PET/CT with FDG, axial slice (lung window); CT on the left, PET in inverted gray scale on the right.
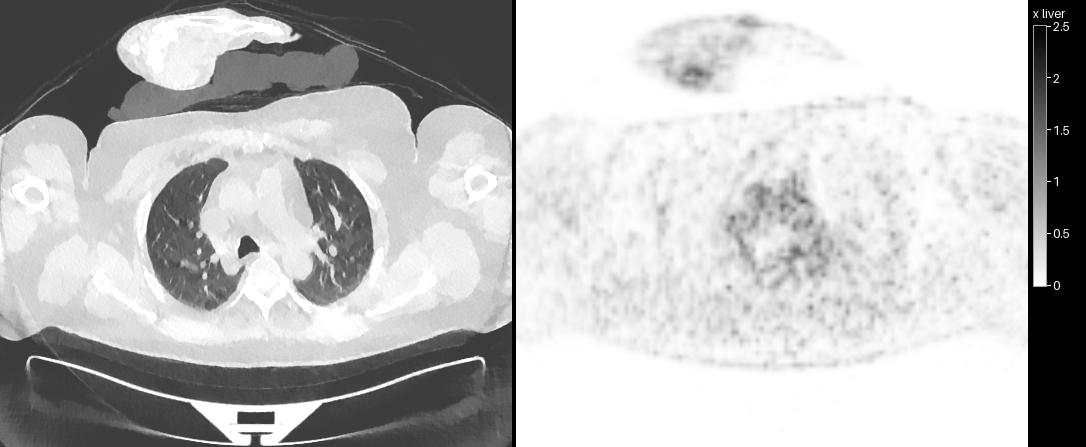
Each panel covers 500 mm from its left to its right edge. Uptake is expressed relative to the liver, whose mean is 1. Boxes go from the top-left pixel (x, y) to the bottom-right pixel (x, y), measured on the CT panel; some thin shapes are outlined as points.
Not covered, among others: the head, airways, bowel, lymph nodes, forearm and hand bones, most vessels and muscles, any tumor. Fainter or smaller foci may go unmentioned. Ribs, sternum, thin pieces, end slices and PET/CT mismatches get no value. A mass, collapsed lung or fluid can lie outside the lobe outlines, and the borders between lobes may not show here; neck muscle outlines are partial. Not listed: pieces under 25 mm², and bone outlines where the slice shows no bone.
Thoracic level.
Lower lobe of the left lung: (295, 283) to (331, 306). The upper lobe of the left lung is at (295, 155) to (374, 303), about 0.2 x liver. The upper lobe of the right lung is at (146, 155) to (241, 311), about 0.2 x liver. Aorta, (218, 182) to (252, 210) and (282, 249) to (311, 277), about 0.7 x liver. Pulmonary artery (257, 172) to (308, 246): about 0.8 x liver. Left paraspinal muscles (272, 304) to (305, 331): about 0.2 x liver. Right paraspinal muscles (228, 304) to (260, 331): about 0.3 x liver. Left humerus, (465, 165) to (496, 199), about 0.2 x liver. The right humerus is at (10, 175) to (48, 210), about 0.3 x liver. Left scapula, outline (425, 271) (432, 272) (436, 278) (429, 290) (416, 294) (403, 305) (394, 306) (377, 316) (368, 316) (368, 312) (379, 306) (390, 307) (400, 303) (418, 287), about 0.2 x liver. Right scapula, outline (98, 271) (103, 271) (112, 287) (127, 301) (132, 301) (144, 311) (152, 312) (154, 319) (150, 320) (145, 314) (133, 310) (111, 293) (98, 290) (92, 280), about 0.4 x liver. The sternum is at (244, 132) to (266, 147). The vertebrae (parts of two levels) are at (245, 255) to (283, 282) and (272, 286) to (283, 297) and (247, 288) to (261, 297) and outline (247, 292) (267, 301) (276, 295) (283, 295) (280, 299) (273, 300) (269, 307) (268, 326) (264, 325) (261, 307) (251, 297) (245, 296), about 0.6 x liver. The right ribs are at (137, 193) to (150, 245) and (144, 272) to (165, 302). Left ribs at outline (351, 170) (370, 190) (376, 201) (376, 211) (369, 206) (365, 196) (355, 185) (354, 179) (351, 177) and (369, 249) to (382, 286) and outline (286, 282) (288, 282) (290, 289) (308, 305) (310, 303) (312, 306) (336, 309) (336, 314) (318, 314) (308, 306) (301, 305) (287, 291).
There is a focus of increased uptake in the chest, right of the midline (up to 1.5 x liver), at (177, 70) to (185, 75).